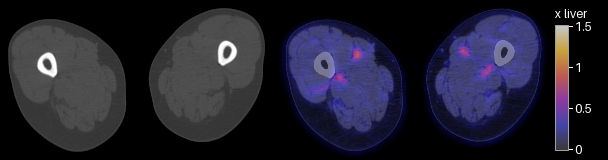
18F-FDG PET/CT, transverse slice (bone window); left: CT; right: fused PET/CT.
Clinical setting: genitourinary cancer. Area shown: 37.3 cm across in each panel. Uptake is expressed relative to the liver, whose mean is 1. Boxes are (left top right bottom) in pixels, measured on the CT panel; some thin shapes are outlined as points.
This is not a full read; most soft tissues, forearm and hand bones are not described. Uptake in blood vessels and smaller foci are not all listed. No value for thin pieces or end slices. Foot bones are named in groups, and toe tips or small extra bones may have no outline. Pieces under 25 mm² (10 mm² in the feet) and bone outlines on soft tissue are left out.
The slice passes through the thighs.
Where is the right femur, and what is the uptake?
At (37 51 57 77); mean uptake 0.1 times the liver's.
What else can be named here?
Left femur: (217 40 237 65); mean uptake 0.1 times the liver's